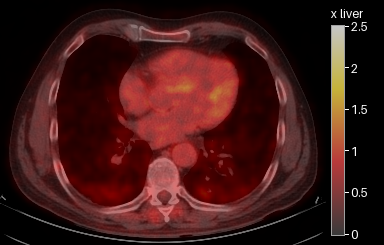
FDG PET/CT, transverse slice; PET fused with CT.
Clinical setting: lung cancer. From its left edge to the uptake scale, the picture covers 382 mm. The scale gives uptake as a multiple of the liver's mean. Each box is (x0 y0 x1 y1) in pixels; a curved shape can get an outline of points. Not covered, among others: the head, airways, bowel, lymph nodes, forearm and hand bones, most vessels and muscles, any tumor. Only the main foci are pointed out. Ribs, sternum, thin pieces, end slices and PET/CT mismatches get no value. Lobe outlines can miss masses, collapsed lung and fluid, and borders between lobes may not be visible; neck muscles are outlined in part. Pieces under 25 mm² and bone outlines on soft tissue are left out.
Thoracic level.
Structures:
Left lower lobe: (185 128 275 189) and (207 171 221 190); mean uptake 0.4 times the liver's
Right lower lobe: (61 130 151 190); mean uptake 0.4 times the liver's
Right middle lobe: (57 36 136 155); mean uptake 0.3 times the liver's
Left upper lobe: (216 44 278 134); mean uptake 0.2 times the liver's
Right upper lobe: (84 36 101 45)
Myocardium: outline 210,60 232,63 238,72 239,89 230,112 220,122 203,126 199,121 215,114 229,95 231,80 228,72 223,67 213,67 186,90 174,87 174,84; mean uptake 0.9 times the liver's
Left atrium: (138 106 197 143); mean uptake 0.8 times the liver's
Right atrium: (117 69 148 114); mean uptake 0.8 times the liver's
Left ventricle: (169 67 230 120); mean uptake 0.9 times the liver's
Right ventricle: (146 49 210 84); mean uptake 0.8 times the liver's
Aorta: (172 142 196 166) and (151 91 162 104); mean uptake 0.8 times the liver's
Left deep back muscles: (171 206 207 223); mean uptake 0.5 times the liver's
Right deep back muscles: (123 209 161 224); mean uptake 0.7 times the liver's
Sternum: (139 27 188 41)
Vertebrae (parts of two levels): (148 159 178 204) and (159 206 172 215)
Right ribs: (64 37 82 56) and (48 80 59 104) and (50 121 56 141) and outline 54,161 58,161 61,165 68,181 66,188 71,196 59,180 55,170 and outline 147,187 149,190 148,198 133,209 104,213 106,208 126,204 136,199
Left ribs: (247 41 267 58) and (275 79 285 103) and (277 122 284 143) and (262 163 277 191) and outline 179,186 182,186 192,198 202,203 224,206 228,210 196,208 178,194 177,188